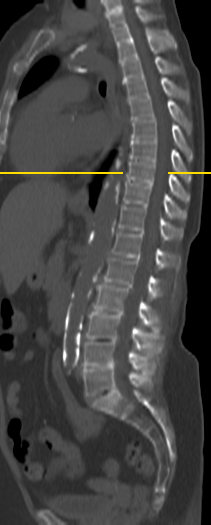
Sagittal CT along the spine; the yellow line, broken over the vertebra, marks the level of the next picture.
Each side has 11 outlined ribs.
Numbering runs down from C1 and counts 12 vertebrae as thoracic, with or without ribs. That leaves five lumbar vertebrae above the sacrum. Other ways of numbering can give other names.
The slice is at T9.
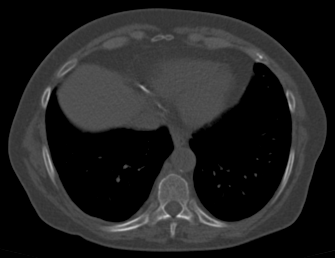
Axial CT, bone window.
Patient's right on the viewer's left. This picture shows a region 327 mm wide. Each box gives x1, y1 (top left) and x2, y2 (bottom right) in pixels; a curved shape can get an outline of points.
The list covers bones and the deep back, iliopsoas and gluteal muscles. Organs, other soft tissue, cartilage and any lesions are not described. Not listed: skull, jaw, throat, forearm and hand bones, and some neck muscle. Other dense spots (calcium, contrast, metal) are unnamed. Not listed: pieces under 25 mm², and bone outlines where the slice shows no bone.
Structures:
Part of T8: x1=170 y1=222 x2=175 y2=235
T9 vertebra: x1=149 y1=174 x2=192 y2=224
Left 6th rib: x1=255 y1=53 x2=268 y2=64
Left 7th rib: x1=286 y1=91 x2=294 y2=112
Left 8th rib: x1=273 y1=151 x2=292 y2=201
Left 9th rib: x1=189 y1=200 x2=225 y2=226
Right 6th rib: x1=56 y1=62 x2=74 y2=76
Right 7th rib: x1=41 y1=88 x2=49 y2=109
Right 8th rib: x1=42 y1=146 x2=55 y2=184
Right 9th rib: outline 154,202 156,202 156,207 140,226 126,230 103,229 104,227 122,225 141,216 151,208
Left deep back muscles: x1=178 y1=223 x2=217 y2=239
Right deep back muscles: x1=136 y1=223 x2=168 y2=238